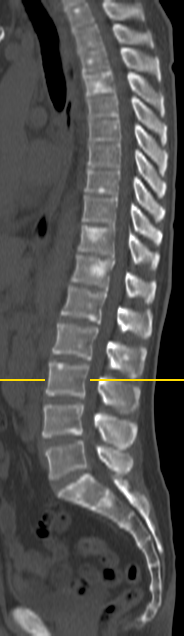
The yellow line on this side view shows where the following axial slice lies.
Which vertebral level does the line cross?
The line runs through the body of L3.
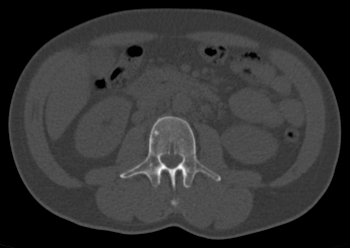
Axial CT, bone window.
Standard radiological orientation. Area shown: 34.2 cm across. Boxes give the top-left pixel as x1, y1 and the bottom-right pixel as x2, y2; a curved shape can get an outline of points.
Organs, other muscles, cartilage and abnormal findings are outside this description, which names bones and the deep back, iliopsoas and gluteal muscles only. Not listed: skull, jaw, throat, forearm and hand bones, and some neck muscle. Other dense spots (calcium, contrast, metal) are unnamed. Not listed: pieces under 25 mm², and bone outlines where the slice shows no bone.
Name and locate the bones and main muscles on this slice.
| Structure | Location |
|---|---|
| L3 vertebra | x1=120 y1=117 x2=220 y2=187 |
| left deep back muscles | x1=182 y1=179 x2=249 y2=224 |
| right deep back muscles | x1=99 y1=179 x2=170 y2=221 |
| left psoas | x1=197 y1=125 x2=224 y2=167 |
| right psoas | x1=117 y1=125 x2=144 y2=164 |